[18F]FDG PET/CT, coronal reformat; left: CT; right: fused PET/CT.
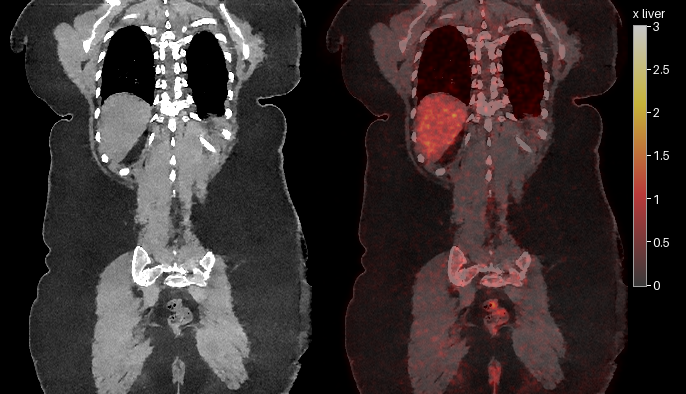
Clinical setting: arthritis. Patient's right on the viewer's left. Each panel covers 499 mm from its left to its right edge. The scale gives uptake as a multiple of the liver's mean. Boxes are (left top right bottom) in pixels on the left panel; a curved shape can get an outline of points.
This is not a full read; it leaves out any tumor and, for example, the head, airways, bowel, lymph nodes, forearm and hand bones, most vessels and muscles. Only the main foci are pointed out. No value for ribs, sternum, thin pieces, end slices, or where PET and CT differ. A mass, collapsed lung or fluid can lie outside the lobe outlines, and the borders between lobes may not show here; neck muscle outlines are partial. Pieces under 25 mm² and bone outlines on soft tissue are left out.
The plane lies in the back part of the trunk.
The liver is at (100 91 150 162), mean uptake on this slice 0.9 times the whole liver's mean. Left lower lobe (186 30 228 115): mean uptake 0.3 times the liver's. Right lower lobe, (100 30 154 103), mean uptake 0.3 times the liver's. Right upper lobe at (110 25 139 39). Left deep back muscles (175 120 213 205) and (178 233 201 268) and (169 1 187 37): mean uptake 0.2 times the liver's. Right deep back muscles (136 124 171 265) and (147 3 164 32): mean uptake 0.2 times the liver's. Left gluteus maximus (197 265 245 385): mean uptake 0.2 times the liver's. The right gluteus maximus is at (93 254 144 393), mean uptake 0.2 times the liver's. Left ilium, (199 250 214 278), mean uptake 0.4 times the liver's. Right ilium, (132 245 148 284), mean uptake 0.5 times the liver's. Sacrum, (143 264 205 285), mean uptake 0.5 times the liver's. The left scapula is at outline 222,4 248,46 247,57 244,57 243,53 243,39 235,29 231,27 229,20 221,8. Right scapula at outline 107,0 117,0 118,3 113,4 106,15 96,24 89,47 85,50 83,41 90,37 95,21 107,12. Vertebrae (parts of 13 levels) at (166 10 167 15) and (166 20 169 27) and (149 26 155 33) and (182 26 185 30) and (160 30 174 39) and (155 39 184 49) and (172 49 179 58) and (160 50 165 58) and (174 63 179 72) and (161 65 164 72) and (175 76 181 95) and (161 80 165 87) and (158 91 188 113) and (182 115 188 120) and (156 116 163 120) and (168 118 174 130) and (171 136 174 144) and (170 155 174 163) and (169 169 174 179) and (173 189 174 194). Right ribs at (126 14 135 17) and (141 25 149 33) and (103 31 111 42) and (151 38 155 44) and (154 51 158 59) and (97 53 104 62) and (155 65 159 73) and (96 71 100 79) and (155 79 159 87) and (96 89 99 97) and (154 96 158 104) and (94 109 98 118) and (152 114 157 120) and (96 131 98 142) and (149 133 153 143) and (101 154 107 162) and (119 169 128 175). Left ribs: (192 18 215 25) and (216 34 226 42) and (183 36 191 43) and (179 49 184 55) and (224 53 229 60) and (180 64 185 70) and (229 73 232 80) and (181 79 186 87) and (228 90 231 99) and (186 95 192 104) and (225 109 231 119) and (190 113 198 119) and (222 130 229 138) and (200 138 213 150).